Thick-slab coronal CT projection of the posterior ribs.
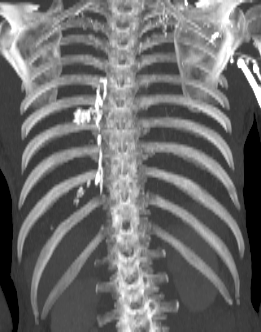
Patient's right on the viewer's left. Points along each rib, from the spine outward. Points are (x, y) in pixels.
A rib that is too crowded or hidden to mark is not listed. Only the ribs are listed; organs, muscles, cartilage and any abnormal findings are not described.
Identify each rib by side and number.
Right 1st rib: (79, 3)
Left 1st rib: (158, 2)
Left 2nd rib: (155, 13)
Right 3rd rib: (94, 25) (74, 23)
Left 3rd rib: (153, 24) (173, 23)
Right 4th rib: (94, 41) (73, 39)
Left 4th rib: (152, 40) (172, 36)
Right 5th rib: (93, 60) (72, 59)
Left 5th rib: (151, 58) (172, 56)
Right 6th rib: (92, 80) (71, 79)
Left 6th rib: (150, 79) (171, 79)
Right 7th rib: (91, 100) (71, 101) (49, 113)
Left 7th rib: (150, 100) (171, 99)
Right 8th rib: (92, 125) (71, 127) (51, 134)
Left 8th rib: (150, 122) (171, 122) (192, 128)
Right 9th rib: (94, 152) (73, 153) (53, 162)
Left 9th rib: (152, 149) (173, 148) (194, 156)
Right 10th rib: (95, 175) (75, 181) (54, 193)
Left 10th rib: (153, 172) (175, 180) (196, 191)
Right 11th rib: (97, 202) (76, 216) (57, 236)
Left 11th rib: (155, 200) (176, 209) (198, 226)
Right 12th rib: (99, 237) (80, 260) (63, 283)
Left 12th rib: (156, 230) (178, 246) (201, 266)